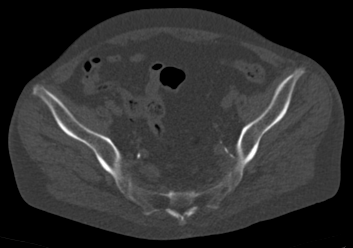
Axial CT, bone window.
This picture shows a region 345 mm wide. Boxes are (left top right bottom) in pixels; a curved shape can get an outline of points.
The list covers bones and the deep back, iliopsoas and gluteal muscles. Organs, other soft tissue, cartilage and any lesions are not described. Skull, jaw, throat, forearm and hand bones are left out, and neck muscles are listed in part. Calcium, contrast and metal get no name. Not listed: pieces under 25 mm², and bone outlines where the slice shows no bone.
Pelvic level.
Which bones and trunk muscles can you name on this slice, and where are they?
Structures:
Left ilium: outline 300,67 305,72 295,81 285,114 263,133 257,151 233,186 230,175 235,168 233,156 236,155 241,130 264,111 280,82
Right ilium: outline 36,84 43,85 57,96 82,124 111,139 122,159 122,174 129,179 123,191 101,166 93,150 56,123 46,102 33,94
Sacrum: (159 190 200 224) and (207 175 231 208) and outline 130,182 135,185 136,189 140,190 140,195 157,211 144,214 143,207 130,197
Left gluteus maximus: outline 309,141 314,142 315,160 312,174 305,181 240,211 226,211 230,199
Right gluteus maximus: outline 46,165 54,165 82,184 131,202 140,213 140,220 126,220 56,197 46,183
Left gluteus medius: outline 320,84 328,95 325,126 286,154 264,161 273,141 302,122 312,111 310,96
Right gluteus medius: outline 22,116 29,116 35,122 38,134 46,141 74,153 88,164 98,178 82,177 60,164 42,163 33,158 22,140 19,123
Left gluteus minimus: outline 301,78 314,81 305,112 274,138 263,141 270,128 289,111 295,84
Right gluteus minimus: outline 35,101 45,107 51,120 67,135 91,150 91,161 42,131 32,111
Left iliopsoas: outline 287,68 289,74 275,87 271,100 254,118 244,120 236,109 233,96 249,96 262,90
Right iliopsoas: (59 95 109 132)